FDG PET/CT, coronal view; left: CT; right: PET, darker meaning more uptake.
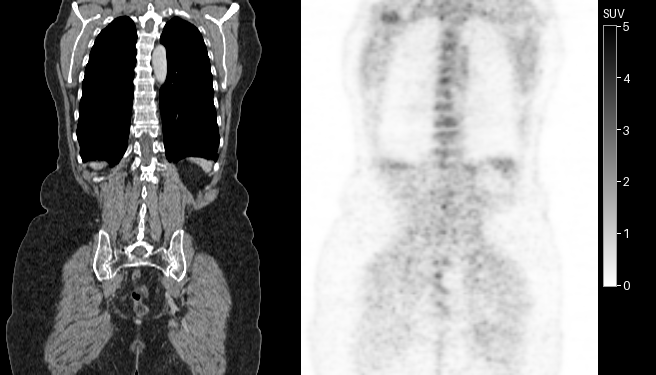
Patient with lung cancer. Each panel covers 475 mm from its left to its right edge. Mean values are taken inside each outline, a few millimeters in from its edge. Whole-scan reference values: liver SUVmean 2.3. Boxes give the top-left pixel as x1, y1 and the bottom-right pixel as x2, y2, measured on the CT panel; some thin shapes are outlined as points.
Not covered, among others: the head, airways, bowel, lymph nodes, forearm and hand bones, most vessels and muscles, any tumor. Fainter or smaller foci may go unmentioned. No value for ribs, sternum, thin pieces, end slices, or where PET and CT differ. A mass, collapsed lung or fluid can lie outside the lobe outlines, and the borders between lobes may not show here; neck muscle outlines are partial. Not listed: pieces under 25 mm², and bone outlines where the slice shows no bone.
The plane lies in the back part of the trunk.
Outlined structures:
- Liver: x1=90 y1=163 x2=103 y2=170
- Lower lobe of the left lung: x1=159 y1=60 x2=219 y2=160; mean SUV 0.3, well below the liver
- Lower lobe of the right lung: x1=77 y1=54 x2=135 y2=164; mean SUV 0.3, well below the liver
- Upper lobe of the left lung: x1=160 y1=17 x2=211 y2=76; mean SUV 0.4, well below the liver
- Upper lobe of the right lung: x1=87 y1=17 x2=136 y2=68; mean SUV 0.4, well below the liver
- Spleen: x1=196 y1=159 x2=211 y2=171; mean SUV 1.8, below the liver
- Aorta: x1=152 y1=43 x2=166 y2=85; mean SUV 1.5, below the liver
- Left paraspinal muscles: x1=146 y1=174 x2=182 y2=243 and x1=154 y1=0 x2=172 y2=12; mean SUV 1.2
- Right paraspinal muscles: x1=101 y1=172 x2=140 y2=245 and x1=131 y1=0 x2=146 y2=14; mean SUV 1.1
- Left gluteus maximus: x1=170 y1=253 x2=229 y2=374; mean SUV 0.8
- Right gluteus maximus: x1=49 y1=246 x2=109 y2=374; mean SUV 0.7
- Left gluteus medius: x1=184 y1=234 x2=197 y2=265; mean SUV 0.8
- Right gluteus medius: x1=93 y1=238 x2=95 y2=246
- Left iliac bone: x1=168 y1=229 x2=184 y2=280; mean SUV 1.1
- Right iliac bone: x1=93 y1=229 x2=111 y2=280; mean SUV 0.9
- Sacrum: x1=107 y1=240 x2=170 y2=276; mean SUV 0.9
- Left scapula: outline 234,2 235,4 237,4 235,12 229,18 223,21 221,26 224,41 225,66 225,85 223,87 221,85 224,80 225,74 223,66 223,37 217,24 209,18 206,18 205,15 208,15 213,19 220,19; mean SUV 0.9
- Right scapula: outline 73,2 75,2 82,19 89,19 96,15 98,15 98,18 86,22 76,41 70,69 70,81 68,81 74,43 82,29 81,19 78,18 73,10
- Vertebrae (parts of 17 levels): x1=148 y1=4 x2=153 y2=12 and x1=162 y1=7 x2=170 y2=16 and x1=141 y1=11 x2=160 y2=20 and x1=138 y1=17 x2=145 y2=27 and x1=152 y1=21 x2=159 y2=35 and x1=136 y1=34 x2=155 y2=48 and x1=136 y1=47 x2=151 y2=57 and x1=136 y1=58 x2=150 y2=68 and x1=134 y1=69 x2=153 y2=80 and x1=134 y1=81 x2=154 y2=93 and x1=133 y1=96 x2=155 y2=108 and x1=133 y1=109 x2=158 y2=123 and x1=134 y1=126 x2=158 y2=138 and x1=134 y1=142 x2=139 y2=155 and x1=153 y1=142 x2=158 y2=153 and x1=131 y1=157 x2=139 y2=170 and x1=141 y1=157 x2=165 y2=181 and x1=154 y1=176 x2=158 y2=183 and x1=141 y1=186 x2=145 y2=198 and x1=140 y1=204 x2=144 y2=216 and x1=138 y1=217 x2=144 y2=230 and x1=137 y1=231 x2=142 y2=239; mean SUV 1.7
- Right ribs: x1=103 y1=17 x2=111 y2=23 and x1=132 y1=17 x2=137 y2=20 and x1=94 y1=28 x2=99 y2=35 and x1=88 y1=41 x2=93 y2=48 and x1=82 y1=54 x2=87 y2=66 and x1=79 y1=71 x2=83 y2=81 and x1=77 y1=90 x2=81 y2=98 and x1=74 y1=111 x2=78 y2=121 and x1=131 y1=127 x2=132 y2=132 and x1=73 y1=133 x2=76 y2=140 and x1=124 y1=146 x2=131 y2=156 and x1=77 y1=156 x2=81 y2=162 and x1=93 y1=176 x2=101 y2=181
- Left ribs: x1=174 y1=9 x2=189 y2=18 and x1=160 y1=22 x2=164 y2=27 and x1=199 y1=26 x2=205 y2=33 and x1=204 y1=39 x2=209 y2=46 and x1=208 y1=51 x2=212 y2=59 and x1=211 y1=66 x2=215 y2=74 and x1=213 y1=81 x2=217 y2=89 and x1=214 y1=97 x2=217 y2=108 and x1=216 y1=116 x2=219 y2=125 and x1=220 y1=139 x2=222 y2=147 and x1=159 y1=142 x2=163 y2=151 and x1=215 y1=163 x2=217 y2=170